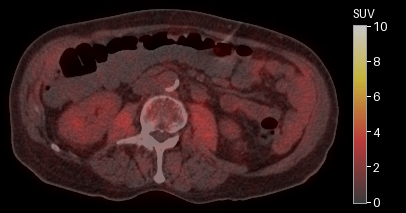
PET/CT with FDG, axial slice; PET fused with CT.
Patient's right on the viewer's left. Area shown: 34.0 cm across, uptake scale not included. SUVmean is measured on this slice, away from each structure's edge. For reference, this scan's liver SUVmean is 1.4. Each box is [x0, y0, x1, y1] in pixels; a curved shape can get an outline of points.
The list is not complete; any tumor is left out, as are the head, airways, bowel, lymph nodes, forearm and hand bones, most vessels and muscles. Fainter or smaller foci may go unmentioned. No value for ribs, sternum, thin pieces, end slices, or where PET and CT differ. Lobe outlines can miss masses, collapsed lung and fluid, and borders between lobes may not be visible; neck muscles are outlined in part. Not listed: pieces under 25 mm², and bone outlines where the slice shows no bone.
Abdomen.
The left kidney is at [221, 120, 239, 139]. Right kidney [60, 92, 120, 143]: SUVmean about 1.9, above the liver. The liver is at [43, 52, 59, 82]. Aorta [157, 70, 179, 89]: SUVmean about 1.4, similar to the liver. The inferior vena cava is at [134, 75, 157, 93], SUVmean about 1.1, below the liver. Left deep back muscles, [164, 150, 222, 190], SUVmean about 0.9. The right deep back muscles are at [95, 147, 154, 185], SUVmean about 0.9. Left psoas [192, 106, 216, 148]: SUVmean about 2.5. Right psoas [109, 103, 136, 137]: SUVmean about 2.4. The vertebra is at outline 160,95 179,100 186,112 185,125 176,131 151,129 148,132 158,143 177,137 174,145 163,149 160,158 162,182 155,180 158,157 153,145 118,143 141,133 140,117 144,103, SUVmean about 1.5. The right rib is at [52, 144, 59, 149].